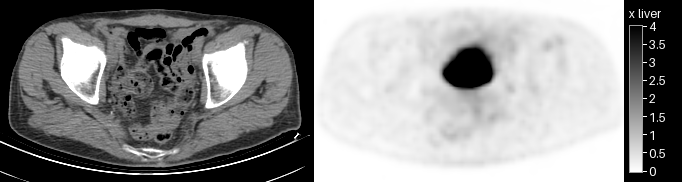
18F-FDG PET/CT, transverse slice; CT on the left, PET in inverted gray scale on the right.
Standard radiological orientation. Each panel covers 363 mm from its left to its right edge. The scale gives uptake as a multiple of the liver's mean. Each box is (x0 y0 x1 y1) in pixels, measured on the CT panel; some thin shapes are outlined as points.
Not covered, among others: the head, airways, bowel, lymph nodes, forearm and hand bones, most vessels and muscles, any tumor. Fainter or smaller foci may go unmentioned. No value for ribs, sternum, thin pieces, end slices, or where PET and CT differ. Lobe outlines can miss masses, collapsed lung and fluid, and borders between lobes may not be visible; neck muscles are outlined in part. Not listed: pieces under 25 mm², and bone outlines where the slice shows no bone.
Pelvic level.
Left external iliac or femoral artery: (197 40 202 48). Right external iliac or femoral artery: (103 35 111 51). Left external iliac or femoral vein: (194 48 200 62). The right external iliac or femoral vein is at (109 48 116 65). The left gluteus maximus is at (186 103 282 152), mean uptake 0.3 times the liver's. The right gluteus maximus is at (31 103 124 155), mean uptake 0.3 times the liver's. Left gluteus medius (251 45 287 104): mean uptake 0.3 times the liver's. The right gluteus medius is at (19 47 50 104), mean uptake 0.3 times the liver's. Left gluteus minimus (237 43 264 97): mean uptake 0.3 times the liver's. Right gluteus minimus outline 44,40 50,48 55,70 73,96 58,92 46,80 41,65 41,44: mean uptake 0.3 times the liver's. The left iliopsoas is at (207 26 252 51), mean uptake 0.5 times the liver's. Right iliopsoas (55 23 97 46): mean uptake 0.3 times the liver's. The left ilium and acetabulum are at (203 43 246 107), mean uptake 0.5 times the liver's. The right ilium and acetabulum are at (61 38 105 103), mean uptake 0.4 times the liver's. Coccyx or lowest sacrum at (123 145 177 157).
There is increased uptake at (128 44 180 90) (peak over 4 x liver, where the scale ends).